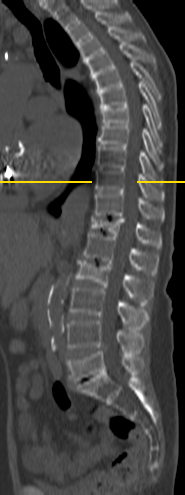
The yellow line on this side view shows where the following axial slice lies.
The line runs through the body of T10.
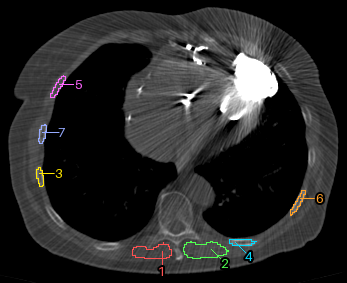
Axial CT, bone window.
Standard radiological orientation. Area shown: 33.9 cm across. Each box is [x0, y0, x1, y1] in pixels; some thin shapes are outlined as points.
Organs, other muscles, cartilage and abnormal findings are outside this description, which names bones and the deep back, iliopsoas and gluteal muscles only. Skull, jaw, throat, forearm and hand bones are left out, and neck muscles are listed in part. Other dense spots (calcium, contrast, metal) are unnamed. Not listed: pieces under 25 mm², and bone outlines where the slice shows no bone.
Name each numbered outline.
1: right deep back muscles
2: left deep back muscles
3: right rib
4: left rib
5: right rib
6: left rib
7: right rib
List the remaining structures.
Part of T9: [175, 247, 182, 258]
T10 vertebra: [147, 192, 200, 248]
Right ribs: [46, 206, 65, 229] and [95, 242, 122, 249]
Left ribs: [303, 107, 311, 124] and [309, 149, 314, 166]